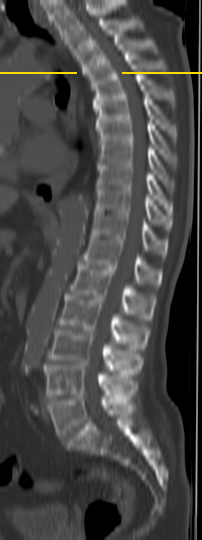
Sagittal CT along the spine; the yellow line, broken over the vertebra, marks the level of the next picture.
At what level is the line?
The slice is at T4.
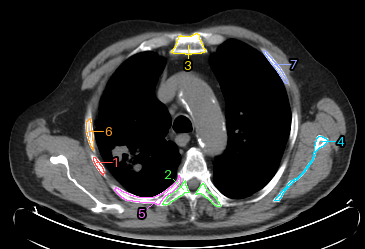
CT, axial slice, soft-tissue window.
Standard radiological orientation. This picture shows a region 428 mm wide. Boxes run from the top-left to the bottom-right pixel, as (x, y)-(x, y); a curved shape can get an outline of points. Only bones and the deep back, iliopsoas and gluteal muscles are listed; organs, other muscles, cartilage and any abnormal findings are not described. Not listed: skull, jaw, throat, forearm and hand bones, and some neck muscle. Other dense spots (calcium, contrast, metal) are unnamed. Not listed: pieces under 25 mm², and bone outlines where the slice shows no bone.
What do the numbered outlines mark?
1: right rib 4
2: T5
3: sternum
4: left scapula
5: right rib 5
6: right rib 3
7: left rib 3
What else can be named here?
T4: (182, 151)-(206, 180) and (184, 193)-(197, 208)
Left rib 4: (290, 114)-(297, 143)
Left rib 5: outline (283, 165) (284, 168) (280, 176) (270, 190) (259, 199) (251, 201) (261, 195) (262, 189) (272, 180) and (206, 177)-(224, 203)
Right rib 2: (130, 45)-(145, 55)
Right scapula: outline (59, 155) (66, 158) (70, 176) (88, 193) (100, 202) (118, 204) (122, 209) (93, 210) (94, 200) (70, 179) (65, 165) (51, 161) (52, 157)
Left paraspinal muscles: (196, 199)-(222, 218)
Right paraspinal muscles: (158, 199)-(188, 219)